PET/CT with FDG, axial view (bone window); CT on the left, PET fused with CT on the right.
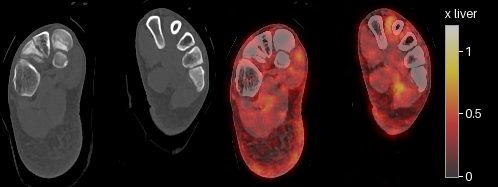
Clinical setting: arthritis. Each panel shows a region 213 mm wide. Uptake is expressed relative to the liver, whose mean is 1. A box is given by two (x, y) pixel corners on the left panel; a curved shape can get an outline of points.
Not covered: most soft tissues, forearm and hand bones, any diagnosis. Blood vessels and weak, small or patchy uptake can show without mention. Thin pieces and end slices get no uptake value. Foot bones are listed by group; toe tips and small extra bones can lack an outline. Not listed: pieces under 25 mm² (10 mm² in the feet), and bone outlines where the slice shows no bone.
The slice passes through the ankles or feet.
The left metatarsal bones are at (169, 18)-(205, 91) and (146, 14)-(165, 48), mean uptake 0.1 times the liver's. Right metatarsal bones (22, 27)-(72, 57): mean uptake 0.1 times the liver's. Right tarsal bones (14, 52)-(42, 97) and (53, 52)-(67, 68): mean uptake 0.1 times the liver's.